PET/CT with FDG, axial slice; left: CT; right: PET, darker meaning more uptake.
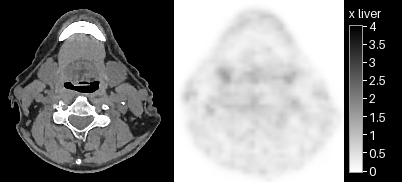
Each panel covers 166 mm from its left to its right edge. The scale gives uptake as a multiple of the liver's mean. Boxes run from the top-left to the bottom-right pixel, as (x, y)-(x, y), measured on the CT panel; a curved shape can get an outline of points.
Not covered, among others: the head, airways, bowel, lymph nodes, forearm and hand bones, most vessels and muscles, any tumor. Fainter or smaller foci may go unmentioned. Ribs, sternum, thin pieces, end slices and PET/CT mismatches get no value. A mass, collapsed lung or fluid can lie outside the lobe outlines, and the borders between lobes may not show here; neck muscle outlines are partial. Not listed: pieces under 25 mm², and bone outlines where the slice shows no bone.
Level of the middle cervical spine.
| Structure | Location | Uptake |
|---|---|---|
| cervical vertebrae (parts of two levels) | outline (78, 96) (83, 96) (94, 107) (94, 112) (89, 115) (67, 114) (66, 120) (74, 129) (80, 132) (86, 129) (98, 116) (109, 118) (108, 125) (90, 128) (85, 140) (52, 120) (54, 113) (65, 112) and (54, 103)-(62, 109) and (101, 113)-(108, 117) | mean uptake 0.9 times the liver's |